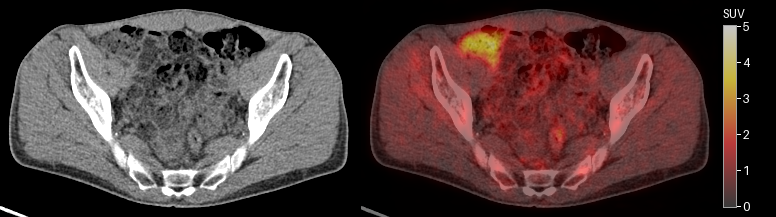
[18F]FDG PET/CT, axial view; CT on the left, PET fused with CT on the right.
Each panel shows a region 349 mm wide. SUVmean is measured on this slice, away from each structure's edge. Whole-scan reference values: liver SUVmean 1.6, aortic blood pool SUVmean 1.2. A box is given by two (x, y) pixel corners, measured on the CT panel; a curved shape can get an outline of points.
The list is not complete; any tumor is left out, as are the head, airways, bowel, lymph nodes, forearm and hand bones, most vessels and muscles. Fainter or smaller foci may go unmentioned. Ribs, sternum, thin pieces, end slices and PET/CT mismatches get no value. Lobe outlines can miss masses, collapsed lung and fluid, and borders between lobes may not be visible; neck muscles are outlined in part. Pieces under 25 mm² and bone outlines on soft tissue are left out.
Pelvic level.
| Structure | Location | Uptake |
|---|---|---|
| left iliac artery | (230, 66)-(236, 76) | - |
| right iliac artery | (127, 66)-(132, 74) | - |
| left iliac vein | (228, 77)-(236, 93) | - |
| right iliac vein | (122, 75)-(130, 88) | - |
| left gluteus maximus | outline (328, 134) (330, 147) (323, 159) (260, 177) (235, 190) (223, 188) (227, 178) (260, 158) (292, 151) | SUVmean 0.6 |
| right gluteus maximus | outline (25, 123) (43, 134) (101, 155) (129, 175) (135, 183) (135, 190) (123, 190) (92, 171) (31, 153) (23, 142) | SUVmean 0.6 |
| left gluteus medius | (262, 58)-(335, 150) | SUVmean 0.8 |
| right gluteus medius | (22, 51)-(98, 145) | SUVmean 0.8 |
| left gluteus minimus | outline (304, 57) (309, 57) (312, 62) (303, 100) (278, 124) (271, 124) (276, 112) (290, 96) (294, 68) | SUVmean 1.0 |
| right gluteus minimus | outline (54, 46) (64, 49) (70, 91) (89, 117) (89, 124) (65, 107) (51, 84) | SUVmean 1.3 |
| left iliopsoas | (237, 37)-(295, 93) | SUVmean 0.7 |
| right iliopsoas | (68, 32)-(122, 91) | SUVmean 0.9 |
| left ilium | (248, 54)-(290, 142) and (231, 146)-(246, 168) | SUVmean 1.1 |
| right ilium | outline (73, 46) (78, 48) (87, 74) (109, 97) (112, 144) (116, 143) (121, 149) (126, 157) (124, 162) (117, 159) (113, 145) (100, 134) (74, 94) (70, 59) | SUVmean 1.1 |
| sacrum | (160, 169)-(196, 194) and (128, 155)-(156, 188) and (200, 157)-(230, 188) | SUVmean 0.8 |